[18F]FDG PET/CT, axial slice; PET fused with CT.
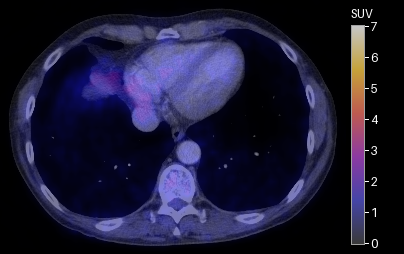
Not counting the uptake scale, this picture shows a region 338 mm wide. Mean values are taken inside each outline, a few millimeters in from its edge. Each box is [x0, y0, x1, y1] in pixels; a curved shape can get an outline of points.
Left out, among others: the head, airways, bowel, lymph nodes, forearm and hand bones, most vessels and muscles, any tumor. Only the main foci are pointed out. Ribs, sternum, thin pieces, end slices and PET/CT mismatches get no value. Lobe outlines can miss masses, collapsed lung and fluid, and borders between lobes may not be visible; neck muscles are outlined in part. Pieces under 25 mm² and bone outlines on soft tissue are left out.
Chest.
Outlined structures:
- Liver: [93, 78, 106, 89]
- Left lower lobe: [187, 59, 308, 209]; SUVmean about 0.2
- Right lower lobe: [32, 47, 172, 217]; SUVmean about 0.4
- Right middle lobe: [98, 39, 120, 47]
- Left upper lobe: [226, 30, 288, 89]; SUVmean about 0.2
- Myocardium: outline 218,41 234,41 242,45 246,55 245,77 222,111 203,120 189,120 173,109 169,90 187,65; SUVmean about 0.9
- Right atrium: [124, 75, 155, 106]; SUVmean about 1.9
- Left ventricle: [183, 47, 240, 109]; SUVmean about 1.1
- Right ventricle: [133, 39, 215, 94]; SUVmean about 1.2
- Aorta: [176, 141, 200, 163]; SUVmean about 1.1
- Inferior vena cava: [132, 107, 158, 131]; SUVmean about 1.5
- Left deep back muscles: [183, 216, 234, 235]; SUVmean about 0.8
- Right deep back muscles: [127, 218, 172, 235]; SUVmean about 0.9
- Sternum: [157, 29, 178, 38]
- Vertebrae (parts of two levels): [150, 165, 205, 221] and [173, 227, 178, 234]; SUVmean about 1.5
- Right ribs: [44, 48, 60, 71] and [27, 96, 34, 118] and [26, 142, 32, 163] and [41, 185, 61, 211] and [96, 218, 122, 229]
- Left ribs: [281, 42, 295, 63] and [306, 85, 314, 108] and [307, 130, 312, 154] and [287, 179, 302, 201] and [235, 213, 262, 223]